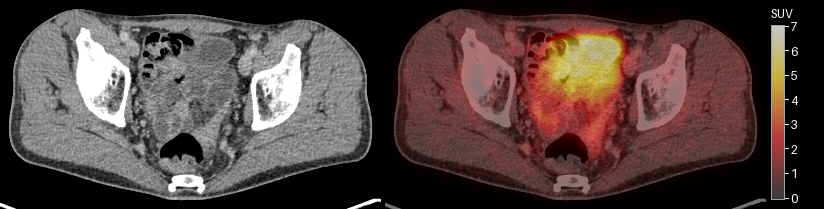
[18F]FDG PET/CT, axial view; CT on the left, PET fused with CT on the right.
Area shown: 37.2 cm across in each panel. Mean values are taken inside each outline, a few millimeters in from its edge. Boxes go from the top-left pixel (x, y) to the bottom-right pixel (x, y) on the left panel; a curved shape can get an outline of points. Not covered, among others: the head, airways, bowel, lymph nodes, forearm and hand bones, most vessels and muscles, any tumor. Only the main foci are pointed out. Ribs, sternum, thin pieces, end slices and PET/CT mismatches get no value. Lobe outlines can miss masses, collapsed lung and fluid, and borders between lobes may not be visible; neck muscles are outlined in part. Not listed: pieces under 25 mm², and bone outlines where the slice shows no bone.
The slice passes through the pelvis.
| Structure | Location | Uptake |
|---|---|---|
| urinary bladder | (187, 38) to (234, 95) | peak SUV 6.5 in this picture |
| left external iliac artery | (248, 45) to (257, 56) | - |
| right external iliac artery | (119, 31) to (127, 41) | - |
| left external iliac vein | (238, 52) to (252, 74) | - |
| right external iliac vein | (125, 39) to (138, 56) | - |
| left gluteus maximus | outline (355, 119) (357, 139) (346, 150) (273, 165) (238, 182) (218, 182) (222, 174) (251, 152) (290, 137) (317, 134) | SUVmean 0.8 |
| right gluteus maximus | outline (27, 109) (53, 125) (77, 129) (118, 146) (154, 172) (158, 184) (142, 184) (103, 168) (34, 150) (25, 142) (22, 131) | SUVmean 0.7 |
| left gluteus medius | (302, 42) to (357, 131) | SUVmean 0.9 |
| right gluteus medius | (19, 42) to (61, 121) | SUVmean 0.8 |
| left gluteus minimus | (290, 43) to (321, 122) | SUVmean 1.1 |
| right gluteus minimus | (50, 40) to (87, 113) | SUVmean 1.1 |
| left iliopsoas | (255, 25) to (306, 68) | SUVmean 0.8 |
| right iliopsoas | (67, 14) to (125, 59) | SUVmean 0.8 |
| left ilium and acetabulum | (251, 45) to (300, 130) | SUVmean 0.9 |
| right ilium and acetabulum | (76, 29) to (129, 127) | SUVmean 0.9 |
| sacrum | (168, 176) to (204, 191) | - |
Increased uptake in or close to the urinary bladder lies at (165, 35) to (236, 92); peak SUV 6.5 in this picture.